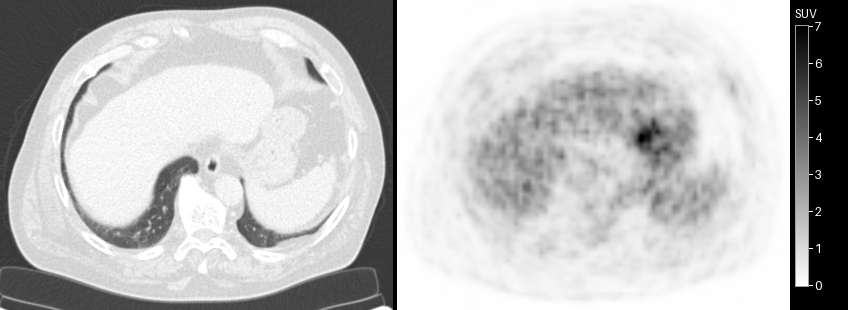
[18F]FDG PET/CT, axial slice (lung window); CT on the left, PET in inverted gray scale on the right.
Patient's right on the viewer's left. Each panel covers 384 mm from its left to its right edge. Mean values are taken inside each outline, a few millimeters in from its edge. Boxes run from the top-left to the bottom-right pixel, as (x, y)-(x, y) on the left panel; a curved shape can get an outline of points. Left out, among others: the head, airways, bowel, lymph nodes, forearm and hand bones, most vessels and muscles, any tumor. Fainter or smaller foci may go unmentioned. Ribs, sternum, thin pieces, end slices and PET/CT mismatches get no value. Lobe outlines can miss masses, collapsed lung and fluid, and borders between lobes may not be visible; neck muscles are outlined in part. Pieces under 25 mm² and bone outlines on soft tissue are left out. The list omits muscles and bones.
Lower chest and upper abdomen.
Anatomy and uptake:
Liver: (68, 65)-(273, 221); SUVmean about 2.3
Left lower lobe: outline (245, 194) (254, 218) (269, 230) (279, 233) (308, 230) (328, 216) (310, 235) (299, 236) (278, 246) (257, 247) (238, 232) (237, 220) (245, 210) and (240, 179)-(244, 189); SUVmean about 0.8
Right lower lobe: outline (74, 97) (80, 99) (74, 106) (65, 139) (65, 170) (77, 202) (98, 222) (127, 225) (148, 207) (155, 179) (163, 166) (183, 156) (196, 160) (196, 173) (183, 175) (179, 183) (167, 232) (153, 246) (142, 249) (114, 246) (95, 235) (75, 210) (61, 173) (60, 149) (61, 134); SUVmean about 0.9
Right middle lobe: (75, 77)-(93, 98) and (95, 63)-(110, 76)
Left upper lobe: (305, 59)-(324, 82)
Spleen: (248, 163)-(334, 229); SUVmean about 2.2
Stomach: (245, 106)-(307, 182); SUVmean about 2.8; within 1 cm of its outline or inside it: peak SUV 6.5 in this picture
Aorta: (215, 176)-(242, 205); SUVmean about 1.9
Inferior vena cava: (166, 139)-(190, 155); SUVmean about 1.2